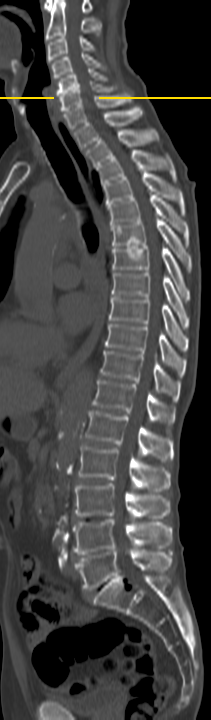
Sagittal CT along the spine; the yellow line, broken over the vertebra, marks the level of the next picture.
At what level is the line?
The line runs through the body of C6.
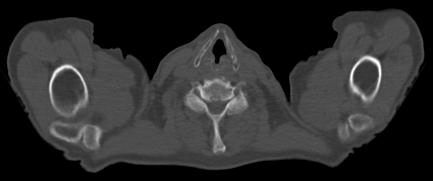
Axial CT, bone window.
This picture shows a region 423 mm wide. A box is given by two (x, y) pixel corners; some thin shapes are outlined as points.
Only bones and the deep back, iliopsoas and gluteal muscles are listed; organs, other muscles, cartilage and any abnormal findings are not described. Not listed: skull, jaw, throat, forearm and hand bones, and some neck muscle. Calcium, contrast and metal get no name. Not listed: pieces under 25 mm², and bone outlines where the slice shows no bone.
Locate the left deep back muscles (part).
At (224, 118)-(251, 146).
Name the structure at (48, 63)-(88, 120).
Right humerus.
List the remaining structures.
Right deep back muscles (part): (176, 118)-(205, 145)
Right clavicle: (82, 124)-(104, 148)
Part of C7: outline (190, 92) (206, 104) (212, 115) (220, 115) (236, 96) (245, 99) (230, 105) (218, 119) (218, 135) (225, 146) (223, 151) (213, 151) (213, 119) (203, 109) (201, 111) (184, 102)
Left humerus: (349, 54)-(381, 106)
Left clavicle: (337, 124)-(348, 139)
C6 vertebra: (190, 78)-(245, 100) and (227, 101)-(248, 114) and (187, 104)-(200, 111)
Left scapula: (347, 114)-(373, 132)
Right scapula: (49, 120)-(86, 142)